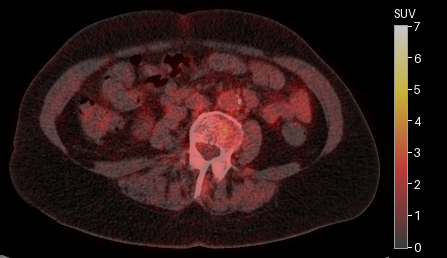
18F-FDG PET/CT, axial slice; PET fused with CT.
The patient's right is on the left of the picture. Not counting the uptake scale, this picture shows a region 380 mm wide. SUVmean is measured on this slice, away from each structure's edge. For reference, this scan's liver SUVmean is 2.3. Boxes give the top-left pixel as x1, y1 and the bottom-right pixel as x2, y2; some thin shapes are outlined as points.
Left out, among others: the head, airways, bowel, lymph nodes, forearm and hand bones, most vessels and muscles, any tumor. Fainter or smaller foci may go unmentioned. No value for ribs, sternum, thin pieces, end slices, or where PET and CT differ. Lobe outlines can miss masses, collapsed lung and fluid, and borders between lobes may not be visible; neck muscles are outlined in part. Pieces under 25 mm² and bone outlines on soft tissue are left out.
The slice passes through the abdomen.
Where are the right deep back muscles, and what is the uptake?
At x1=123 y1=163 x2=193 y2=208; SUVmean 0.7.
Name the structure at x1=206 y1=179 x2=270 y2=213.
Left deep back muscles, SUVmean 0.9.
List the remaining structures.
Right kidney: x1=136 y1=125 x2=147 y2=136
Aorta: x1=217 y1=91 x2=239 y2=110; SUVmean 1.9, below the liver
Right psoas: x1=150 y1=106 x2=182 y2=147; SUVmean 0.9
Inferior vena cava: x1=186 y1=94 x2=207 y2=108; SUVmean 1.7, below the liver
Left psoas: x1=240 y1=122 x2=259 y2=162; SUVmean 1.2
Vertebrae (parts of two levels): x1=190 y1=111 x2=242 y2=198 and x1=213 y1=165 x2=218 y2=176; SUVmean 2.1